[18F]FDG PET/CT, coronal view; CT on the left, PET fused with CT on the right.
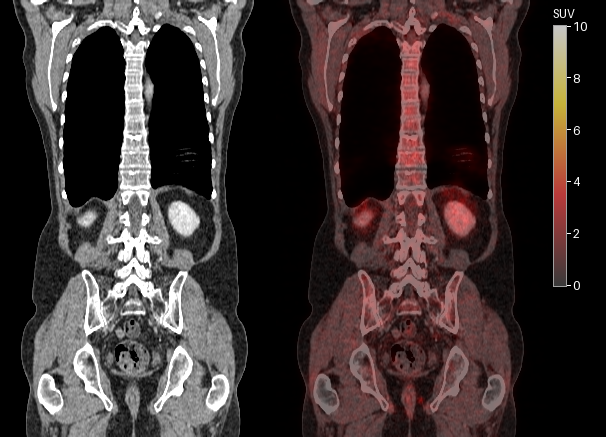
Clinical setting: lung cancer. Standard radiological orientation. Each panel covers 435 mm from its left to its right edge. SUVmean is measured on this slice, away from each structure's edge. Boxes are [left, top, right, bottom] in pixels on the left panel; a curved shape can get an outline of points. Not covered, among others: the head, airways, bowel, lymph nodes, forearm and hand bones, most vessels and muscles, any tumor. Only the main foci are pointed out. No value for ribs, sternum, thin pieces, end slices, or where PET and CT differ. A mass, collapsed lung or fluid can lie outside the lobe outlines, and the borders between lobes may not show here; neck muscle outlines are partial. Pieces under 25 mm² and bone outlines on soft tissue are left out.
The plane lies in the back part of the trunk.
Left kidney [168, 201, 198, 235]: SUVmean 2.7. Right kidney: [78, 212, 95, 226]. The left lower lobe is at [145, 53, 209, 149], SUVmean 0.2. Right lower lobe [64, 39, 124, 151]: SUVmean 0.2. Left upper lobe, [148, 24, 199, 72], SUVmean 0.2. The right upper lobe is at outline 99,28 110,28 114,35 117,36 122,53 115,63 103,63 102,61 113,44 113,41 109,38 94,38 90,42 83,44 82,48 81,46 79,48 84,39 94,34, SUVmean 0.4. Aorta: [145, 77, 153, 106]. Left deep back muscles, [140, 0, 156, 22], SUVmean 0.9. Right deep back muscles [115, 0, 131, 22] and [107, 259, 114, 265]: SUVmean 0.9. Left gluteus maximus outline 213,311 220,315 222,322 225,324 232,354 231,365 228,365 223,357 223,338 217,329 and [210, 429, 212, 432]: SUVmean 0.8. The right gluteus maximus is at [34, 323, 46, 365], SUVmean 0.9. Left gluteus medius [183, 278, 227, 372]: SUVmean 0.9. Right gluteus medius, [38, 274, 84, 374], SUVmean 1.0. The right gluteus minimus is at [63, 364, 67, 367]. The left psoas is at [151, 199, 166, 235], SUVmean 0.8. Right psoas at [104, 203, 117, 232]. Left ilium, acetabulum and ischium, outline 176,347 181,347 188,354 192,365 181,384 180,395 167,397 163,401 161,408 156,412 154,403 165,389 170,360, SUVmean 0.9. Left ilium [162, 270, 186, 333]: SUVmean 1.5. The right ilium, acetabulum and ischium are at outline 85,343 88,343 92,349 98,369 98,383 103,395 111,403 110,410 106,410 106,405 96,393 91,393 85,389 83,379 74,370 74,356 79,349 85,346, SUVmean 0.9. The right ilium is at [82, 270, 102, 333], SUVmean 1.6. Sacrum [141, 287, 166, 322] and [101, 289, 125, 323] and [120, 300, 144, 314]: SUVmean 1.2. The right clavicle is at [65, 0, 70, 3]. The left femur is at [206, 373, 228, 412], SUVmean 0.4. Right femur [37, 373, 62, 413]: SUVmean 0.4. Left scapula, outline 198,17 203,17 204,19 215,17 216,19 214,37 216,39 216,48 219,58 219,89 214,104 212,104 212,99 215,97 218,89 217,54 215,50 215,41 212,32 205,23 200,22 and [224, 0, 235, 3], SUVmean 1.4. Right scapula, outline 62,19 69,19 69,22 66,23 59,30 58,33 56,34 56,37 54,38 53,48 51,53 50,68 49,69 50,95 55,105 55,108 53,110 51,104 51,98 49,93 49,84 48,83 48,64 49,63 49,56 51,52 51,43 52,42 52,23 54,21 61,21 and [31, 0, 47, 5], SUVmean 1.2. The vertebrae (parts of 18 levels) are at [134, 0, 138, 3] and [134, 8, 138, 16] and [155, 13, 159, 18] and [129, 17, 143, 25] and [115, 21, 131, 33] and [138, 26, 148, 35] and [125, 41, 144, 57] and [125, 58, 142, 72] and [125, 73, 141, 87] and [124, 86, 142, 102] and [125, 103, 144, 117] and [123, 118, 145, 132] and [121, 133, 147, 149] and [120, 152, 150, 168] and [120, 171, 149, 188] and [121, 191, 133, 203] and [136, 191, 147, 203] and [120, 212, 129, 224] and [142, 214, 148, 224] and outline 123,229 126,229 127,242 131,238 137,238 141,229 145,229 148,236 157,236 159,241 158,243 144,242 142,260 139,260 134,245 131,248 128,260 125,262 123,254 124,242 113,241 108,243 106,239 108,234 113,238 119,238 and [118, 249, 121, 260] and [144, 251, 149, 263] and [120, 257, 145, 278] and [146, 268, 150, 277] and [115, 270, 119, 275] and [116, 274, 147, 290], SUVmean 2.3. Right ribs: [88, 21, 114, 29] and [73, 39, 79, 46] and [121, 39, 125, 46] and [66, 54, 70, 63] and [63, 73, 67, 82] and [62, 92, 65, 102] and [60, 114, 64, 125] and [59, 139, 62, 149] and [59, 163, 62, 173] and [62, 189, 65, 198]. Left ribs at [153, 26, 158, 29] and [184, 26, 194, 35] and [144, 41, 148, 46] and [195, 43, 201, 52] and [200, 60, 204, 68] and [202, 77, 206, 85] and [204, 94, 208, 102] and [207, 113, 209, 121] and [209, 133, 212, 142] and [211, 159, 214, 168] and [211, 189, 215, 198].